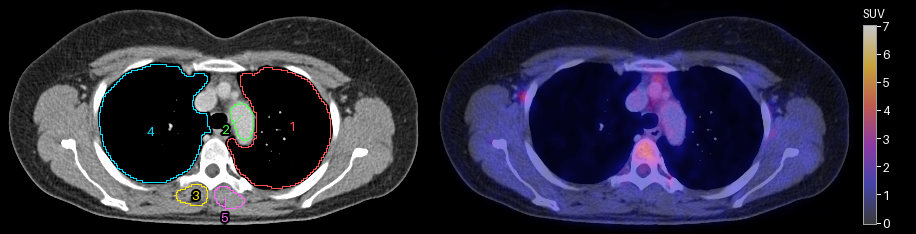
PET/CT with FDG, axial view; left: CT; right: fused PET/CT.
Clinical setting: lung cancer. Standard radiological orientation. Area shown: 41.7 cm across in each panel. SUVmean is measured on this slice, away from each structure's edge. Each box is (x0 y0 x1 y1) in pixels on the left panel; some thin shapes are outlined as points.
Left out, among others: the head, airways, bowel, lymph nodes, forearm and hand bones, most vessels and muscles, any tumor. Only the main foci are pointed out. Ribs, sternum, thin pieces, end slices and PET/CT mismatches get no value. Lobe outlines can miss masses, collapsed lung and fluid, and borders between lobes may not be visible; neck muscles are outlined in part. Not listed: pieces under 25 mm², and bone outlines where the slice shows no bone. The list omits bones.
Chest.
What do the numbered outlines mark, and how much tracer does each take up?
1: upper lobe of the left lung, mean SUV 0.5
2: aorta
3: right paraspinal muscles, mean SUV 1.1
4: upper lobe of the right lung, mean SUV 0.5
5: left paraspinal muscles, mean SUV 1.0
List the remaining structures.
Lower lobe of the left lung: (257 186 270 188)